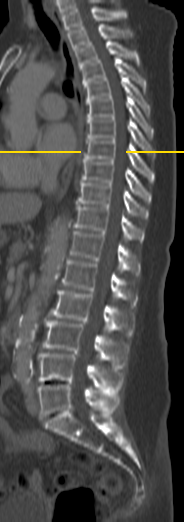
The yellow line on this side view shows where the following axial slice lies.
The line crosses the T8 vertebral body.
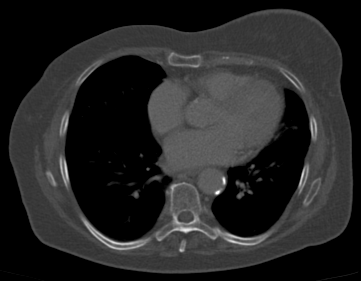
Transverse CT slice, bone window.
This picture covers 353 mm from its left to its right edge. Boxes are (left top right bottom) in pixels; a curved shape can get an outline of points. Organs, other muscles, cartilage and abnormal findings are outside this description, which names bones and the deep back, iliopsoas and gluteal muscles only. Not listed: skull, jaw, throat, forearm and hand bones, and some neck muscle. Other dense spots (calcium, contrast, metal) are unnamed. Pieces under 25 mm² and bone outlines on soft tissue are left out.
Part of T7: (179 239 186 252). The T8 vertebra is at (156 182 217 239). Left 5th rib: (281 68 304 92). Left 6th rib: (310 116 315 141). The left 7th rib is at (298 163 308 195). Left 8th rib: outline 213,226 244,239 269,233 255,244 238,244 218,236. Right 5th rib at (76 62 100 85). The right 6th rib is at (59 113 67 136). Right 7th rib: (61 156 69 189). Right 8th rib: outline 82,219 113,242 135,242 157,232 141,246 132,249 113,249 96,238. Sternum at (169 53 201 67). The left scapula is at (304 179 320 205). Right scapula at (46 171 55 186). Left deep back muscles: (188 234 221 249). Right deep back muscles at (153 234 180 250).